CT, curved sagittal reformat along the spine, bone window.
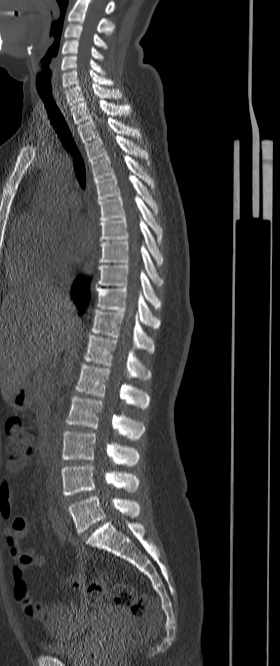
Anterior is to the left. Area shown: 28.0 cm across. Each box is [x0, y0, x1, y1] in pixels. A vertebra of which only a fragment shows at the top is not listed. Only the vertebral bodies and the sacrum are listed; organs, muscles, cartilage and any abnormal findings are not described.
Vertebral bodies, top to bottom:
- C2: [68, 0, 91, 22] (only partly shown)
- C3: [65, 25, 81, 37]
- C4: [62, 40, 77, 53]
- C5: [62, 56, 76, 67]
- C6: [62, 73, 77, 84]
- C7: [66, 88, 82, 102]
- T1: [71, 105, 88, 121]
- T2: [79, 122, 97, 140]
- T3: [85, 143, 103, 158]
- T4: [93, 159, 112, 177]
- T5: [97, 178, 118, 196]
- T6: [101, 199, 123, 218]
- T7: [102, 220, 127, 238]
- T8: [101, 242, 128, 262]
- T9: [100, 265, 128, 285]
- T10: [99, 288, 125, 309]
- T11: [93, 312, 121, 335]
- T12: [86, 337, 115, 364]
- L1: [77, 366, 107, 395]
- L2: [67, 398, 101, 426]
- L3: [62, 432, 95, 459]
- L4: [62, 467, 94, 494]
- L5: [69, 497, 102, 530]
- Sacrum and coccyx: [86, 521, 175, 653]